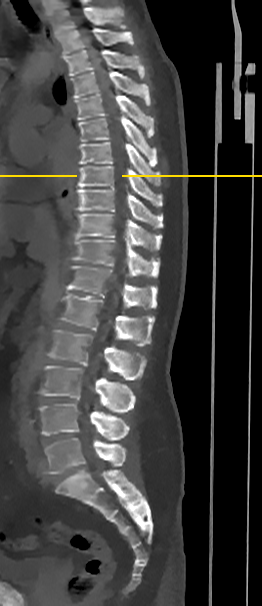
The yellow line on this side view shows where the following axial slice lies.
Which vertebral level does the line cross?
The slice is at T8.
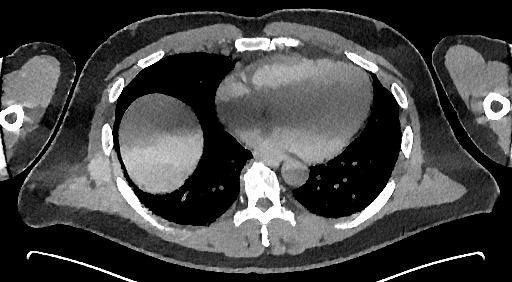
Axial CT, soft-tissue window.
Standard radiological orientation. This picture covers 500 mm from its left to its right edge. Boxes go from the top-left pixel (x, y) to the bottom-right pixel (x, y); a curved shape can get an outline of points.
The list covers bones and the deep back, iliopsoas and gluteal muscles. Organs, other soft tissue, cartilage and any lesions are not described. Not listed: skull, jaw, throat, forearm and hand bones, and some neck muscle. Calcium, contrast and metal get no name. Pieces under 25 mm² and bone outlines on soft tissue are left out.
| Structure | Location |
|---|---|
| part of T7 | (262, 227) to (268, 246) |
| T8 vertebra | (235, 164) to (292, 225) |
| left 5th rib | (346, 53) to (377, 70) |
| left 6th rib | (392, 84) to (407, 106) |
| left 7th rib | (401, 127) to (411, 155) |
| left 8th rib | outline (392, 181) (393, 191) (370, 217) (351, 227) (335, 226) (351, 224) |
| right 5th rib | (138, 51) to (163, 66) |
| right 6th rib | (109, 78) to (123, 100) |
| right 7th rib | (101, 124) to (111, 154) |
| right 8th rib | outline (117, 178) (125, 182) (136, 196) (140, 209) (156, 224) (147, 220) (126, 200) (118, 187) |
| sternum | (235, 37) to (268, 50) |
| left humerus | (484, 92) to (510, 119) |
| right humerus | (0, 104) to (23, 131) |
| left deep back muscles | (269, 221) to (317, 247) |
| right deep back muscles | (212, 221) to (259, 251) |